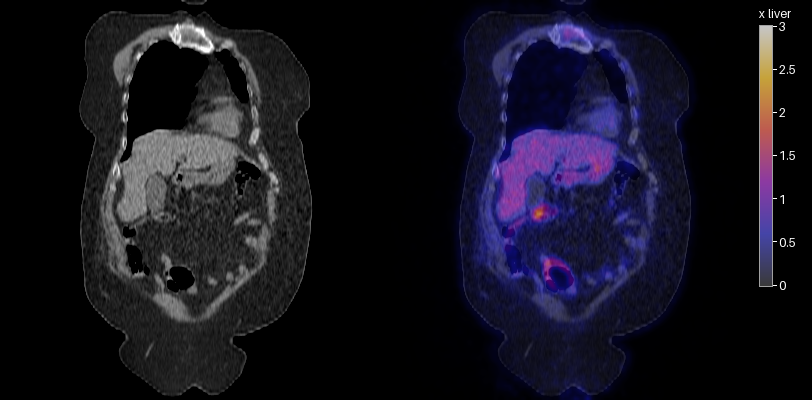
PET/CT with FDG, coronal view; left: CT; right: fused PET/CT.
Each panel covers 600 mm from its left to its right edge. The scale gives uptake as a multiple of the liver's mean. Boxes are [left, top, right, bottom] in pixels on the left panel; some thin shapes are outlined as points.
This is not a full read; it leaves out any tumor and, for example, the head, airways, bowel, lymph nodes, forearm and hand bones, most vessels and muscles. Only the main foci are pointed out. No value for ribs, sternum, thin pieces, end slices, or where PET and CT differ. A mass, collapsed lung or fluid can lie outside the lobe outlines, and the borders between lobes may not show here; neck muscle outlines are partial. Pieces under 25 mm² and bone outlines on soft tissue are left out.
The plane lies in the front part of the trunk.
| Structure | Location | Uptake |
|---|---|---|
| gallbladder | [146, 172, 166, 211] | mean uptake 0.4 times the liver's |
| liver | [116, 128, 237, 221] | mean uptake on this slice 1.0 times the whole liver's mean |
| right lower lobe | [123, 141, 131, 158] | - |
| right middle lobe | [127, 91, 191, 140] | mean uptake 0.2 times the liver's |
| left upper lobe | [215, 50, 247, 99] | mean uptake 0.2 times the liver's |
| right upper lobe | [130, 41, 206, 96] | mean uptake 0.2 times the liver's |
| stomach | [171, 159, 236, 186] | mean uptake 1.0 times the liver's |
| right ventricle | [200, 97, 241, 136] | mean uptake 0.6 times the liver's |
| sternum | [177, 25, 211, 52] | - |
| right ribs | [137, 53, 141, 58] and [124, 94, 128, 102] and [123, 112, 126, 121] and [123, 137, 126, 149] and [114, 166, 118, 174] | - |
There is also increased uptake at [157, 212, 160, 215] (peak uptake 2.1 times the liver's mean), outside the named organs.